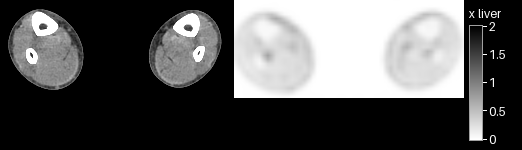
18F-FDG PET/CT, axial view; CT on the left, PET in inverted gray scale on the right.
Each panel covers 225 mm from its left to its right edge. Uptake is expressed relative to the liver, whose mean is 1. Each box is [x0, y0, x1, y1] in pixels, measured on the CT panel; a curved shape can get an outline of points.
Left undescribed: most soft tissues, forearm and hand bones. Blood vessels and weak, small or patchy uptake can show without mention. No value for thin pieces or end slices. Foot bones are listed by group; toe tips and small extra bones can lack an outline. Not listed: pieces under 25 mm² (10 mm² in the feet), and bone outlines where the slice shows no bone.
Lower legs.
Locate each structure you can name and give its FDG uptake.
Structures:
- Left fibula: [193, 46, 204, 61]
- Right fibula: [26, 48, 37, 64]
- Left tibia: [173, 13, 199, 37]; about 0.2 x liver
- Right tibia: [31, 11, 57, 36]; about 0.3 x liver